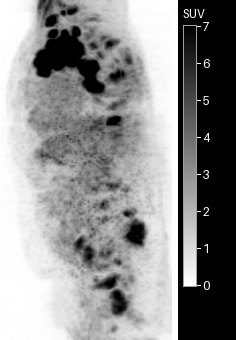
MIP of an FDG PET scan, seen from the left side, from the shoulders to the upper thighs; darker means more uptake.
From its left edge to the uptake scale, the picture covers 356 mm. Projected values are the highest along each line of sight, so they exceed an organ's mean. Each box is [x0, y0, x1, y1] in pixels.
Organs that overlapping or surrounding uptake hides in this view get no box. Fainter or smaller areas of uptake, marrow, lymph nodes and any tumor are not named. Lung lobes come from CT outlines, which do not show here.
| Structure | Location | Uptake |
|---|---|---|
| bladder | [90, 266, 125, 294] | peak above the display maximum of SUV 7 |
| kidney region | [78, 146, 116, 196] | SUV up to 5.4 here |
An area of increased uptake lies at the level of the chest, covering [31, 24, 107, 103]; peak above the display maximum of SUV 7. A focus of increased uptake lies at the level of the lower chest or upper abdomen, at [105, 114, 125, 126]; peak above the display maximum of SUV 7. A focus of increased uptake lies at the level of the pelvis, at [124, 218, 146, 239]; peak above the display maximum of SUV 7. An area of increased uptake lies at the level of the chest, covering [40, 0, 80, 25]; peak above the display maximum of SUV 7. Increased uptake at the level of the chest covers [104, 62, 138, 85] (peak above the display maximum of SUV 7). An area of increased uptake lies at the level of the pelvis, covering [108, 288, 129, 316]; peak above the display maximum of SUV 7. Uptake next to a vertebra can come from degenerative change or muscle, though infection, inflammation or a tumor can look alike.